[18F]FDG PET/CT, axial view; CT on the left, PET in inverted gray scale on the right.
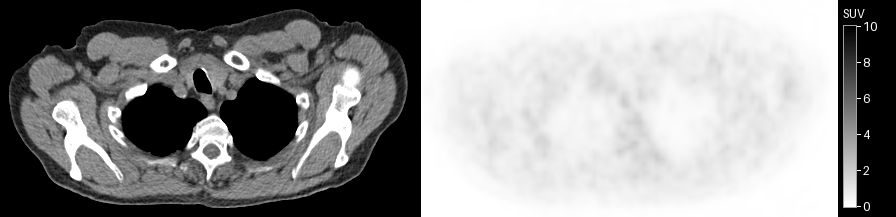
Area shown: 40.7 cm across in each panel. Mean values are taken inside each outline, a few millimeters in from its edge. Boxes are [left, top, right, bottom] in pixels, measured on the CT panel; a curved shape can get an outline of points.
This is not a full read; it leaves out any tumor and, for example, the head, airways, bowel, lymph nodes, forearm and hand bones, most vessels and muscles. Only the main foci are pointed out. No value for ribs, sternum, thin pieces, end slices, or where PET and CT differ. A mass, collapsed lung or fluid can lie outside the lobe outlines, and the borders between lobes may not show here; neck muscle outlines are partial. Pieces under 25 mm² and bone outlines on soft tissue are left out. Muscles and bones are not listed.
Thoracic level.
Outlined structures:
Left upper lobe: [221, 79, 296, 158]; SUVmean about 0.3
Right upper lobe: [124, 85, 205, 154]; SUVmean about 0.5
Left thyroid lobe: [203, 56, 226, 89]; SUVmean about 1.0
Right thyroid lobe: [181, 56, 202, 86]